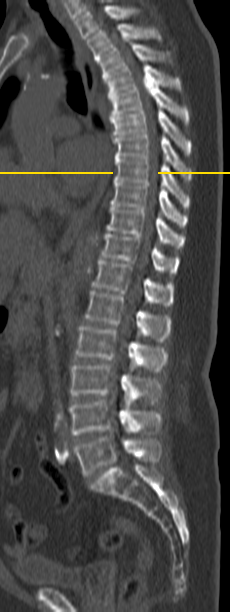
Sagittal CT along the spine; the yellow line, broken over the vertebra, marks the level of the next picture.
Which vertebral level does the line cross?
The line crosses the T8 vertebral body.
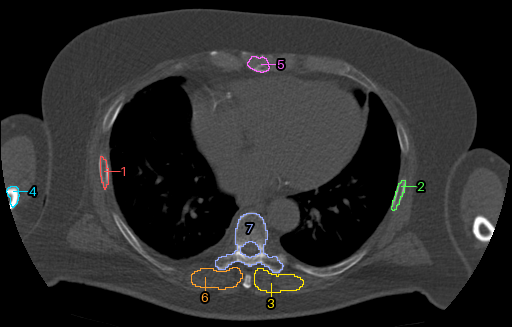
CT, axial slice, bone window.
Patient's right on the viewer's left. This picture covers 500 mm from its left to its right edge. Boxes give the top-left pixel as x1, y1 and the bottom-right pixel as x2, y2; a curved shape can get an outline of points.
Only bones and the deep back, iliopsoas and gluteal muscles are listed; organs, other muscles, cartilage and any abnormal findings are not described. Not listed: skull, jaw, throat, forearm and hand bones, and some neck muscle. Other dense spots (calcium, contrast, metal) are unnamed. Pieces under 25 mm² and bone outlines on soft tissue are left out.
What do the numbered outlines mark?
1: right rib 7
2: left rib 7
3: left paraspinal muscles
4: right humerus
5: sternum
6: right paraspinal muscles
7: T8
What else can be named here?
Part of T7: x1=243 y1=273 x2=250 y2=287
Left rib 5: x1=345 y1=66 x2=376 y2=89
Left rib 6: x1=397 y1=123 x2=408 y2=153
Left rib 8: outline 363,251 364,255 356,262 333,275 314,275 294,267 297,263 312,268 334,267 and x1=277 y1=255 x2=286 y2=264
Right rib 6: x1=103 y1=97 x2=122 y2=132
Right rib 8: outline 114,214 119,217 147,256 174,270 161,269 141,255 121,232
Left humerus: x1=473 y1=215 x2=494 y2=242